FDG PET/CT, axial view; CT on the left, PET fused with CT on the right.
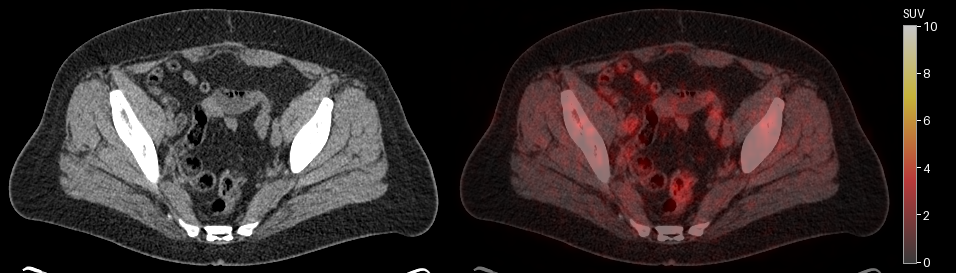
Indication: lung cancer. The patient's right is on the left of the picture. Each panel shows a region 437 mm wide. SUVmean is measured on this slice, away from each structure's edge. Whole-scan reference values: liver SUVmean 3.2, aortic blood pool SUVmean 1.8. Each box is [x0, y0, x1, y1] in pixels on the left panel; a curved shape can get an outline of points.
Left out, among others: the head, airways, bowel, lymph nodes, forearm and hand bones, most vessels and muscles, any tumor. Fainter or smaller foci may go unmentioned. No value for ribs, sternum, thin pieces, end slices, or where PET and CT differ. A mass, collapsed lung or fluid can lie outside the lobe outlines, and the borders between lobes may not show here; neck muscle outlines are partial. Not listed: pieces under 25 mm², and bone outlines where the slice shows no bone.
Pelvic level.
Left external iliac artery at [272, 117, 279, 129]. Right external iliac artery at [166, 108, 172, 118]. The left external iliac vein is at [270, 130, 280, 145]. Right external iliac vein at [166, 119, 174, 136]. The left gluteus maximus is at outline 373,166 380,166 383,171 382,189 376,195 321,210 280,232 261,235 261,225 296,197 315,186, SUVmean 0.7. Right gluteus maximus, outline 66,156 75,157 151,200 174,223 179,233 164,235 140,219 67,190 61,182 61,166, SUVmean 0.7. The left gluteus medius is at outline 357,93 365,97 376,117 379,139 376,159 363,169 307,181 310,174 349,144 352,138 350,96, SUVmean 1.1. Right gluteus medius, outline 78,90 88,93 95,135 107,150 137,174 137,179 86,162 69,149 69,108 73,94, SUVmean 1.1. Left gluteus minimus, [320, 96, 349, 159], SUVmean 1.2. Right gluteus minimus outline 96,85 105,91 112,127 131,151 131,159 119,153 99,132 93,104: SUVmean 1.3. Left iliopsoas, [281, 77, 331, 135], SUVmean 1.1. Right iliopsoas, [113, 73, 165, 138], SUVmean 1.1. Left ilium, [290, 97, 332, 172], SUVmean 1.6. Right ilium, [110, 90, 157, 181], SUVmean 1.7. Sacrum, [204, 227, 232, 241] and [180, 219, 199, 236] and [236, 222, 257, 235], SUVmean 0.9.